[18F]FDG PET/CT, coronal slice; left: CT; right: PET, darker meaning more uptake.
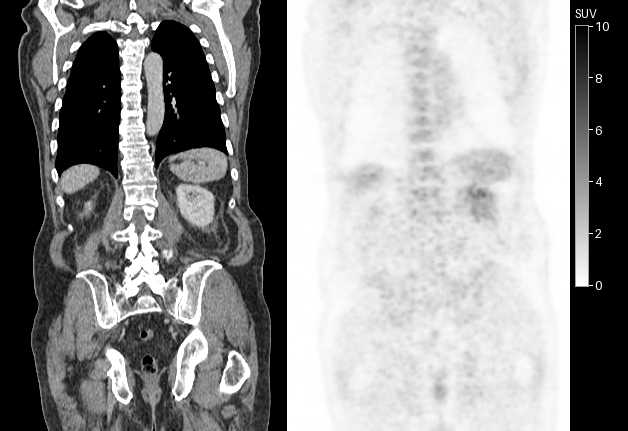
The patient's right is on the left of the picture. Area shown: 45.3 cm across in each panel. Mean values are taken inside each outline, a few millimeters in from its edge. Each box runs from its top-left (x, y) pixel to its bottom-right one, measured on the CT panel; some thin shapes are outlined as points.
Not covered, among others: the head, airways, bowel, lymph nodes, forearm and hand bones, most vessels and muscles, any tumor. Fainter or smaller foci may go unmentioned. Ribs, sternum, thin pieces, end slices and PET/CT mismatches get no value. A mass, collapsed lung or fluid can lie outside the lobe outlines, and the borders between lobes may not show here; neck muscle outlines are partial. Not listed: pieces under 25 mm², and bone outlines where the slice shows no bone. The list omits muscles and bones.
The plane lies in the back part of the trunk.
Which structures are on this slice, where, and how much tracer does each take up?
Left kidney (176, 184) to (213, 228): SUVmean about 3.1, above the liver. The right kidney is at (85, 201) to (90, 211). Liver, (60, 165) to (98, 192), SUVmean about 2.2. Left lower lobe (151, 43) to (226, 166): SUVmean about 0.4, well below the liver. Right lower lobe, (56, 60) to (119, 177), SUVmean about 0.4, well below the liver. The left upper lobe is at (151, 21) to (206, 66), SUVmean about 0.4, well below the liver. The right upper lobe is at (74, 32) to (117, 63), SUVmean about 0.6, well below the liver. Spleen (169, 148) to (226, 183): SUVmean about 2.3, similar to the liver. The aorta is at (144, 52) to (164, 136), SUVmean about 1.8, below the liver.
On PET there is increased uptake at (182, 189) to (198, 200), in or next to the left kidney (peak SUV 5.9 in this picture).